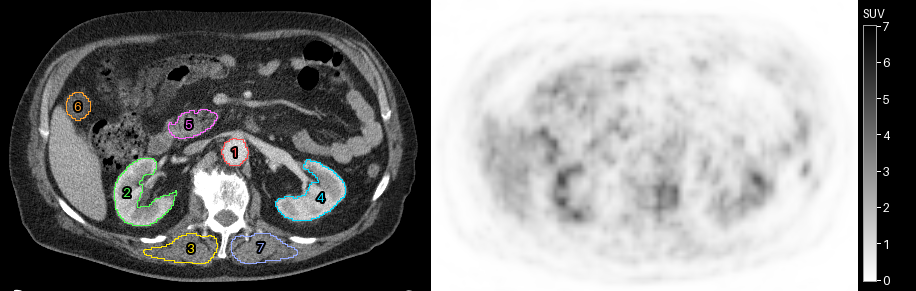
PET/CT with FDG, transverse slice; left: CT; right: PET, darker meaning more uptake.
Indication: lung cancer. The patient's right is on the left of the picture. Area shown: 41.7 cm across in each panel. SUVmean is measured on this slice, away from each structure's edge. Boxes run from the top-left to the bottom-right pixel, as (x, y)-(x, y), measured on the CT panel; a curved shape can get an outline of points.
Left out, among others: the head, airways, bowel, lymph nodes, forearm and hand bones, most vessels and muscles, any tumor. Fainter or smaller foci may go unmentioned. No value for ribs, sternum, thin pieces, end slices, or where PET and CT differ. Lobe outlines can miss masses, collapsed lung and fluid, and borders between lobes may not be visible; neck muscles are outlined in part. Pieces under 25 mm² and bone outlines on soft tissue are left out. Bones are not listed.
Abdomen.
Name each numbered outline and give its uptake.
1: aorta, SUVmean 1.9, similar to the liver
2: right kidney, SUVmean 2.9, above the liver
3: right deep back muscles, SUVmean 0.7
4: left kidney, SUVmean 2.4, above the liver
5: pancreas, SUVmean 1.7, similar to the liver
6: gallbladder, SUVmean 0.5, well below the liver
7: left deep back muscles, SUVmean 1.0
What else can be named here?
Liver: (49, 106)-(106, 220); SUVmean 1.9
Inferior vena cava: (184, 141)-(203, 154)
Left psoas: (252, 193)-(257, 214)
Right psoas: (191, 201)-(197, 214)
On PET there is increased uptake at (323, 177)-(329, 183), in or next to the left kidney (peak SUV 4.4 in this picture). Increased uptake in or close to the right kidney lies at (127, 174)-(134, 185) and (128, 199)-(133, 205); brightest of these: peak SUV 4.9 in this picture.